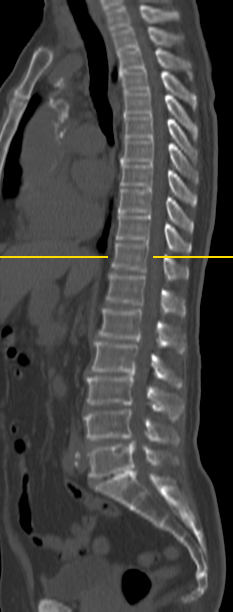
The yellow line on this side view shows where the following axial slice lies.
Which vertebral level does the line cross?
Level: T11.
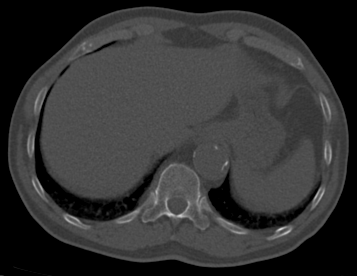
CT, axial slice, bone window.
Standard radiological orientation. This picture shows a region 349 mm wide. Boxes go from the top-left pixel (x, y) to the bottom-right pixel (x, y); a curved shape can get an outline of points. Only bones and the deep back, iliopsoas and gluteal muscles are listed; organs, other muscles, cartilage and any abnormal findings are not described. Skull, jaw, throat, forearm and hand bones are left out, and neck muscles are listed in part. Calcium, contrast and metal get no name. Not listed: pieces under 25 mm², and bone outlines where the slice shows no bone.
T11 vertebra: (142, 164) to (209, 230). Left 6th rib at (292, 57) to (303, 68). The left 7th rib is at (319, 94) to (331, 120). Left 8th rib at (324, 141) to (331, 165). Left 9th rib: (310, 188) to (324, 210). Left 10th rib at (267, 226) to (291, 239). Left 11th rib: (216, 217) to (246, 233) and (201, 197) to (209, 210). Right 6th rib: (75, 43) to (89, 56). Right 7th rib at (35, 89) to (46, 114). Right 8th rib at (27, 134) to (34, 157). Right 9th rib at (31, 177) to (47, 202). The right 10th rib is at (64, 214) to (89, 228). Right 11th rib at (116, 209) to (140, 222) and (145, 193) to (153, 205). Left deep back muscles at (181, 225) to (243, 253). Right deep back muscles: (104, 221) to (169, 245).